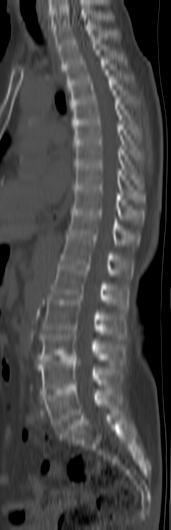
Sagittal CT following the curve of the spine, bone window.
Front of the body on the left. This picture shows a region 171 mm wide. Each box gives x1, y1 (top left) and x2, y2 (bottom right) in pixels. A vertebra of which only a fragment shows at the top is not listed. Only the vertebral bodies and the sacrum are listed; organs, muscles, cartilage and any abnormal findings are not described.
Vertebral levels from the top down:
- C7: x1=49 y1=0 x2=67 y2=9 (only partly shown)
- T1: x1=52 y1=10 x2=68 y2=29
- T2: x1=54 y1=30 x2=74 y2=44
- T3: x1=59 y1=45 x2=79 y2=64
- T4: x1=64 y1=65 x2=89 y2=84
- T5: x1=70 y1=85 x2=94 y2=99
- T6: x1=71 y1=100 x2=99 y2=124
- T7: x1=75 y1=125 x2=101 y2=144
- T8: x1=76 y1=145 x2=102 y2=164
- T9: x1=75 y1=165 x2=102 y2=189
- T10: x1=74 y1=190 x2=101 y2=214
- T11: x1=69 y1=215 x2=99 y2=239
- T12: x1=61 y1=240 x2=94 y2=264
- L1: x1=52 y1=265 x2=87 y2=294
- L2: x1=43 y1=295 x2=80 y2=329
- L3: x1=42 y1=330 x2=76 y2=364
- L4: x1=41 y1=365 x2=75 y2=394
- L5: x1=45 y1=395 x2=80 y2=424
- Sacrum and coccyx: x1=60 y1=410 x2=150 y2=519